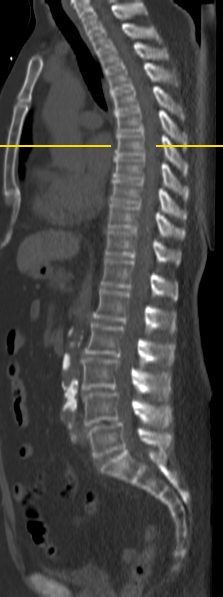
The yellow line on this side view shows where the following axial slice lies.
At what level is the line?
The line runs through the body of T7.
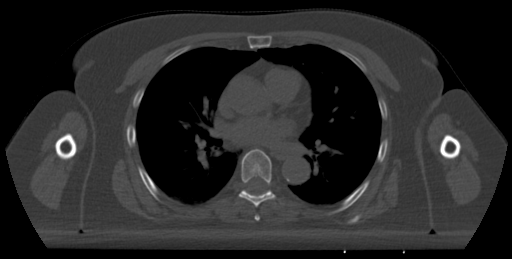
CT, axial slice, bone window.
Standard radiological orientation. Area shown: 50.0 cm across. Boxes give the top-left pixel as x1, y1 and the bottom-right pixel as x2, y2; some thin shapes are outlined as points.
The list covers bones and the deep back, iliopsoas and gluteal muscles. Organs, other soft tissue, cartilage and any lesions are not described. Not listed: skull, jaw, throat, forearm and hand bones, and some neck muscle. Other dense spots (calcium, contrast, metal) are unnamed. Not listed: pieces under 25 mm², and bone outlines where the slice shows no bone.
The part of T6 is at x1=255 y1=214 x2=259 y2=219. The T7 vertebra is at x1=241 y1=149 x2=271 y2=182 and x1=238 y1=191 x2=276 y2=205. The left rib 4 is at x1=340 y1=51 x2=365 y2=72. The left rib 5 is at x1=378 y1=100 x2=387 y2=119. Left rib 6 at x1=377 y1=140 x2=387 y2=162. Left rib 7 at x1=329 y1=182 x2=368 y2=215. Right rib 4 at x1=163 y1=46 x2=188 y2=64. Right rib 5: x1=134 y1=91 x2=142 y2=107. Right rib 6 at x1=127 y1=125 x2=134 y2=147. The right rib 7 is at x1=138 y1=168 x2=159 y2=201. Sternum at x1=247 y1=36 x2=271 y2=48. Left humerus at x1=439 y1=134 x2=460 y2=158. The right humerus is at x1=55 y1=133 x2=76 y2=159. Left scapula at x1=350 y1=215 x2=359 y2=221. Left paraspinal muscles: x1=261 y1=202 x2=294 y2=219. Right paraspinal muscles: x1=218 y1=200 x2=251 y2=218.